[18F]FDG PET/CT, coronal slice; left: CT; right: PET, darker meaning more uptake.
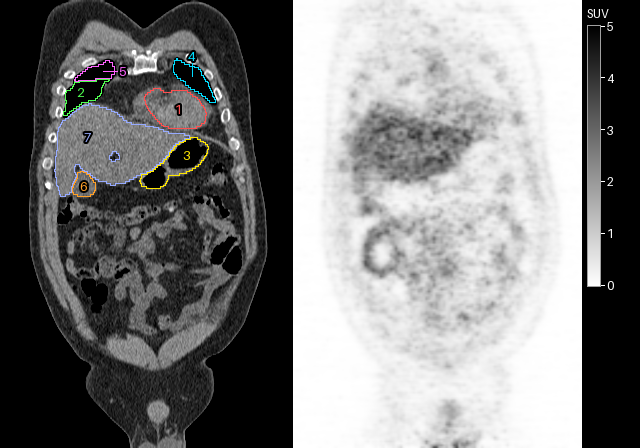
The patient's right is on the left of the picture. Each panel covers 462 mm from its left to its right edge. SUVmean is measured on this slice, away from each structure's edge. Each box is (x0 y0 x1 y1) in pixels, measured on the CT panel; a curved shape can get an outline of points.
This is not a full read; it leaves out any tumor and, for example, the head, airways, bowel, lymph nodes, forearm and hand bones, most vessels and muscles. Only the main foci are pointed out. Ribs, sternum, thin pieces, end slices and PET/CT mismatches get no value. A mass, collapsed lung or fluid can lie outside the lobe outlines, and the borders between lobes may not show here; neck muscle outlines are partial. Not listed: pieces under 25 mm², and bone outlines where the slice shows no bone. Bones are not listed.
The plane lies in the front part of the trunk.
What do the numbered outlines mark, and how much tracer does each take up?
1: right ventricle, SUVmean 1.4
2: right middle lobe, SUVmean 0.6
3: stomach, SUVmean 0.6
4: left upper lobe, SUVmean 0.3
5: right upper lobe, SUVmean 0.5
6: gallbladder, SUVmean 1.2
7: liver, SUVmean 2.6
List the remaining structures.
Right atrium: (136 97 140 106)